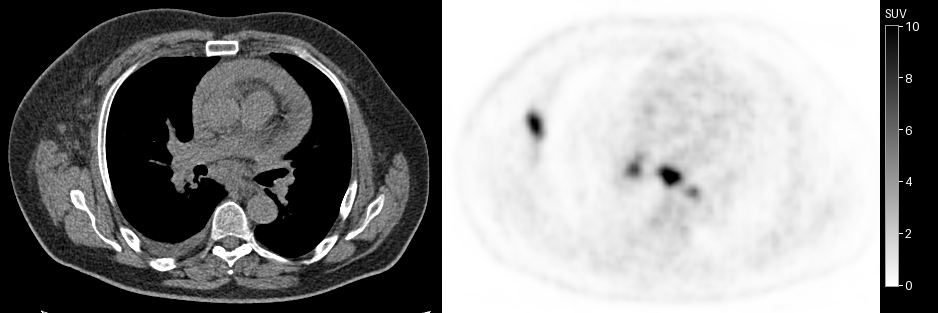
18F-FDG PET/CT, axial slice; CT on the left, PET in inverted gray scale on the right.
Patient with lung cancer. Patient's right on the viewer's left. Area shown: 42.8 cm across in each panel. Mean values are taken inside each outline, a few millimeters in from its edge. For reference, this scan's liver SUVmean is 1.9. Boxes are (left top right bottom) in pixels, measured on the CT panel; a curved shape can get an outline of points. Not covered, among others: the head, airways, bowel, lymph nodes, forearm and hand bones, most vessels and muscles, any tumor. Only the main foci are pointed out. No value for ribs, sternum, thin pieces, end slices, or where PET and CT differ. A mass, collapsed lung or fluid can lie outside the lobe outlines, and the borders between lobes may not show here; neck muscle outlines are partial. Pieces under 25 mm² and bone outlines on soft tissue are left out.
The slice passes through the chest.
Left lower lobe (255 190 334 255) and (266 190 276 202): SUVmean 0.4, well below the liver. Right lower lobe (112 173 225 241): SUVmean 0.6, well below the liver. The right middle lobe is at (106 73 193 181), SUVmean 0.3, well below the liver. The left upper lobe is at (271 53 350 217), SUVmean 0.5, well below the liver. Right upper lobe: (118 57 217 92). Right atrium: (192 85 207 115). Aorta (203 96 239 129) and (248 193 277 223): SUVmean 1.4, below the liver. Main pulmonary artery (241 90 271 127): SUVmean 1.3, below the liver. Pulmonary artery at (180 142 230 169). The left deep back muscles are at (237 256 276 278), SUVmean 0.8. The right deep back muscles are at (188 258 225 280), SUVmean 0.9. The left scapula is at outline 380,196 383,197 383,203 379,212 369,220 361,231 350,238 346,238 348,234 363,224 369,205. Right scapula at outline 74,190 82,193 98,232 106,239 116,243 120,247 119,250 96,232 88,213 73,203 71,192. The sternum is at (205 41 238 55). Vertebrae (parts of two levels) (212 203 248 240) and (236 244 249 249) and (213 249 251 265): SUVmean 1.9. The right ribs are at outline 134,67 117,87 106,118 105,163 112,204 101,177 98,128 107,93 126,71 and (121 228 139 250) and (151 259 175 270). The left ribs are at outline 305,53 307,53 309,55 310,55 312,59 314,59 314,60 317,62 319,62 319,63 321,65 322,65 323,67 327,68 327,69 329,71 330,71 330,72 332,74 333,74 334,77 336,78 336,80 338,82 339,82 340,87 342,88 342,90 344,91 344,93 345,94 345,98 347,99 347,103 348,104 348,112 348,108 346,107 345,102 343,101 343,98 341,97 340,91 337,89 337,87 335,86 334,84 334,82 332,81 331,79 329,78 328,76 326,75 326,74 324,72 323,72 322,70 318,69 318,68 316,66 314,66 313,64 309,63 309,62 307,60 305,60 304,59 304,54 and (340 182 356 220) and (248 235 285 262) and (304 236 336 263).
A focus of increased uptake lies in the chest, near the midline, next to the right lower lobe and the aorta, at (212 163 257 197); peak above SUV 10, the top of the scale. A focus of increased uptake lies in the chest, right of the midline, next to a right rib, at (83 109 100 143); peak above SUV 10, the top of the scale. Focal uptake at the edge of the pulmonary artery, at (180 157 201 180): peak SUV 7.4 in this picture.